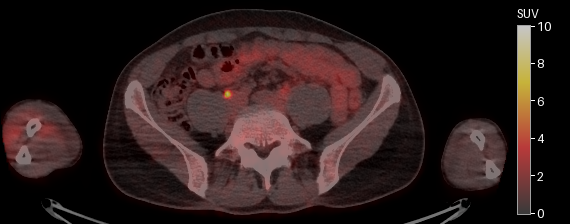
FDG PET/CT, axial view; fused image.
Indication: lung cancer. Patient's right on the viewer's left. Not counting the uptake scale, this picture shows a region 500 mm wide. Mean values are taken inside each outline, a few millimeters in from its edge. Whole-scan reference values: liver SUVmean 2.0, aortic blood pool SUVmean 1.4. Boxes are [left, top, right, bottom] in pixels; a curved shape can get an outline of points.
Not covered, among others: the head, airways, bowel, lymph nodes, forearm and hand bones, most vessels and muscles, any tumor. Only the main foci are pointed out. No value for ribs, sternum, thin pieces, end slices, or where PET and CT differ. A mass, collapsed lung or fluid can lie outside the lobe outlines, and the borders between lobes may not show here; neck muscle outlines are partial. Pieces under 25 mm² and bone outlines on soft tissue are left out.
Pelvis.
| Structure | Location | Uptake |
|---|---|---|
| left iliac artery | [277, 90, 284, 97] | - |
| right iliac artery | [239, 85, 250, 96] | - |
| left iliac vein | [252, 91, 282, 108] | mean SUV 1.3, below the liver |
| right iliac vein | [228, 93, 244, 112] | - |
| left paraspinal muscles | [274, 170, 313, 202] | mean SUV 0.7 |
| right paraspinal muscles | [211, 168, 261, 204] | mean SUV 0.7 |
| left gluteus medius | outline 393,106 397,111 396,118 375,151 351,170 343,172 340,166 348,147 | mean SUV 0.7 |
| right gluteus medius | outline 128,112 137,116 176,151 186,169 183,179 138,142 127,123 | mean SUV 0.8 |
| left psoas muscle | [284, 85, 328, 124] | mean SUV 0.6 |
| left iliacus muscle | outline 376,89 376,100 364,117 339,138 327,141 326,135 347,121 | mean SUV 0.6 |
| right psoas muscle | [187, 90, 228, 131] | mean SUV 0.5 |
| right iliacus muscle | outline 150,105 181,128 197,147 191,148 182,143 160,126 151,113 | mean SUV 0.7 |
| left iliac bone | outline 386,75 396,83 399,100 346,146 339,158 336,182 320,192 317,180 324,150 348,135 371,112 | mean SUV 1.1 |
| right iliac bone | outline 134,80 142,88 146,107 154,121 173,139 203,159 206,168 203,196 189,188 188,169 180,151 126,106 125,93 | mean SUV 1.1 |
| vertebra | [216, 112, 310, 187] | mean SUV 1.4 |
There is also increased uptake at [224, 90, 230, 97] (SUV up to 8.3 here), outside the named organs.